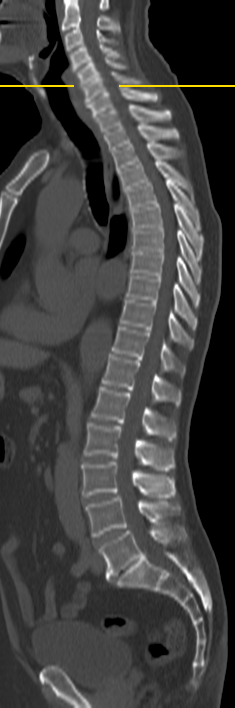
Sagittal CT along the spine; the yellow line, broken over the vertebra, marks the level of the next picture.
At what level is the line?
The slice is at C6.
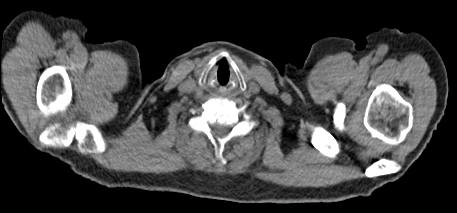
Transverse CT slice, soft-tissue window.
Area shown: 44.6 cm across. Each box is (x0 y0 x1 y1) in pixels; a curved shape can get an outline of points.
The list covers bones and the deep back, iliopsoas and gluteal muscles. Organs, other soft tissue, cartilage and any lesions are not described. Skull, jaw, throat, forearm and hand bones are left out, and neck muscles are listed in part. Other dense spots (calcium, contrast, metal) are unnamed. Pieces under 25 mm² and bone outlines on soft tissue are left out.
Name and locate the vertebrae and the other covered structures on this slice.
| Structure | Location |
|---|---|
| C6 vertebra | outline 212,99 233,102 237,110 245,105 236,113 236,121 231,123 205,120 217,142 228,137 220,151 223,161 217,156 208,134 189,124 191,119 202,116 204,112 203,108 194,113 191,110 and (244 114 250 119) |
| part of C7 | (229 119 256 136) |
| left clavicle | (312 126 339 157) |
| right clavicle | (76 124 106 151) |
| left humerus | (363 84 412 143) |
| right humerus | (36 65 71 116) |
| left scapula | (366 159 397 176) and (333 104 344 131) |
| right scapula | (40 118 76 146) |
| left deep back muscles (part) | (228 139 257 167) |
| right deep back muscles (part) | (177 133 210 163) |